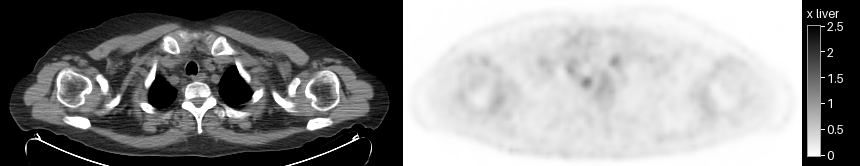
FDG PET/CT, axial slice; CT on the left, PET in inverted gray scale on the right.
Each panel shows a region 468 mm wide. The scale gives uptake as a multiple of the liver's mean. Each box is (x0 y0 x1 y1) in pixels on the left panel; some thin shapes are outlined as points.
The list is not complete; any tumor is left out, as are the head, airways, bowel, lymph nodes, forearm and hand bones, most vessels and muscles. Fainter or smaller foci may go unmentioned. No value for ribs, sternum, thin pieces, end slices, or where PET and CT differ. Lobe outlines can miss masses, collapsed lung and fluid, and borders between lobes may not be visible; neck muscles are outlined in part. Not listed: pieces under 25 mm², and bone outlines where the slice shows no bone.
The slice passes through the thoracic inlet.
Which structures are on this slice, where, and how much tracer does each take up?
[{"structure": "left upper lobe", "location": "(219 66 251 106)", "uptake": "mean uptake 0.2 times the liver's"}, {"structure": "right upper lobe", "location": "(148 77 175 107)"}, {"structure": "left deep back muscles", "location": "(203 112 224 132)", "uptake": "mean uptake 0.3 times the liver's"}, {"structure": "right deep back muscles", "location": "(171 111 194 131)", "uptake": "mean uptake 0.3 times the liver's"}, {"structure": "left clavicle", "location": "(212 37 233 54) and (273 92 299 111)", "uptake": "mean uptake 0.4 times the liver's"}, {"structure": "right clavicle", "location": "(161 35 178 53) and (105 96 119 108)", "uptake": "mean uptake 0.5 times the liver's"}, {"structure": "left humerus", "location": "(305 71 339 111)", "uptake": "mean uptake 0.2 times the liver's"}, {"structure": "right humerus", "location": "(57 69 91 107)", "uptake": "mean uptake 0.3 times the liver's"}, {"structure": "left scapula", "location": "(307 118 329 129) and (287 80 300 102)"}, {"structure": "right scapula", "location": "(65 116 89 128) and (98 76 109 98)"}, {"structure": "sternum", "location": "(176 31 187 40)"}, {"structure": "vertebrae (parts of two levels)", "location": "(185 82 209 98) and outline 211,100 215,103 206,109 201,116 201,131 199,132 196,117 182,105 187,102 196,108 200,108 and (216 110 224 116)", "uptake": "mean uptake 0.7 times the liver's"}, {"structure": "right ribs", "location": "(146 65 155 88) and (142 103 154 113)"}, {"structure": "left ribs", "location": "(237 62 249 82) and (251 90 261 102) and (226 106 248 116)"}]